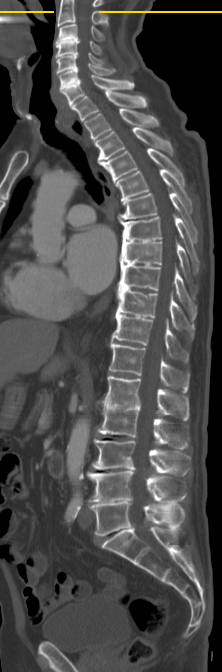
Sagittal CT along the spine; the yellow line, broken over the vertebra, marks the level of the next picture.
Level: C2.
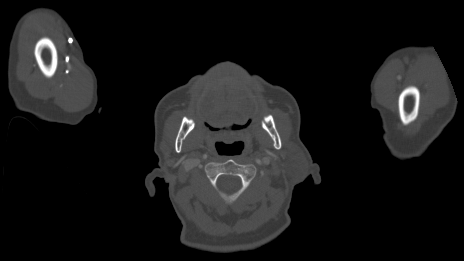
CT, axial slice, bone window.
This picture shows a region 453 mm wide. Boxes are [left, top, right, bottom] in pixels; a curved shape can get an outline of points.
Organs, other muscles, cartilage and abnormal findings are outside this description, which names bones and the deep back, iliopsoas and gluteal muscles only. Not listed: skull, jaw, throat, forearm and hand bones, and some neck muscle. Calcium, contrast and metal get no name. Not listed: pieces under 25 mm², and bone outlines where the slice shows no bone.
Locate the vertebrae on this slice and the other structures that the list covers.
[{"structure": "C2 vertebra", "location": "[204, 159, 255, 204]"}, {"structure": "left humerus", "location": "[398, 84, 419, 125]"}, {"structure": "right humerus", "location": "[34, 35, 57, 79]"}]